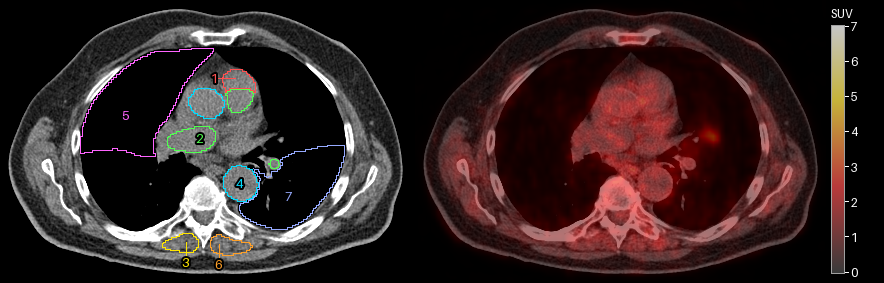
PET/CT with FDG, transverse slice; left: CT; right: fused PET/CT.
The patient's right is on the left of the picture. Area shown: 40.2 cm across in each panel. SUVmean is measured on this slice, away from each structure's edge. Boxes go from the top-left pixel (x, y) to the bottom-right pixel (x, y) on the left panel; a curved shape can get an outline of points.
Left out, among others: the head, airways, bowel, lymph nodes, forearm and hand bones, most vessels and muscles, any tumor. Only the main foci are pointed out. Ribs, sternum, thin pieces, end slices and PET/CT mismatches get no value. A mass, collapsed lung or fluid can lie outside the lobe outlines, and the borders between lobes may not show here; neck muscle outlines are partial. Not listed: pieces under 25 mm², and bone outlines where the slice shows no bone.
The slice passes through the chest.
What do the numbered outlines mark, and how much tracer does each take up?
1: right ventricular outflow tract at its junction with the pulmonary artery, SUVmean 1.3
2: pulmonary artery, SUVmean 1.7
3: right deep back muscles, SUVmean 1.6
4: aorta, SUVmean 1.8
5: right upper lobe, SUVmean 0.4
6: left deep back muscles, SUVmean 1.7
7: left lower lobe, SUVmean 0.7
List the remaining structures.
Right lower lobe: (82, 149) to (199, 230); SUVmean 0.6
Left upper lobe: (217, 48) to (344, 158); SUVmean 0.5
Right atrium: (180, 83) to (195, 102)
Left scapula: (337, 166) to (377, 214)
Right scapula: outline (46, 159) (49, 159) (52, 163) (54, 181) (61, 186) (64, 204) (80, 221) (75, 219) (61, 203) (58, 187) (42, 168) (42, 162)
Sternum: (199, 30) to (234, 44)
Vertebrae (parts of two levels): (183, 179) to (222, 210) and outline (216, 213) (223, 222) (235, 226) (242, 234) (242, 238) (234, 238) (218, 227) (196, 229) (185, 222) (188, 217) (192, 217) (200, 226) (207, 226) (213, 221) and (193, 228) to (212, 245) and (170, 230) to (181, 236)
Right ribs: (86, 68) to (118, 101) and (73, 131) to (79, 153) and (76, 174) to (89, 204) and outline (181, 205) (185, 217) (155, 241) (119, 238) (108, 229) (108, 226) (115, 226) (138, 233) (168, 220)
Left ribs: (308, 65) to (336, 95) and (345, 125) to (353, 155) and (331, 177) to (347, 204) and (223, 206) to (251, 232) and outline (319, 217) (321, 219) (310, 232) (292, 241) (265, 238) (278, 237)